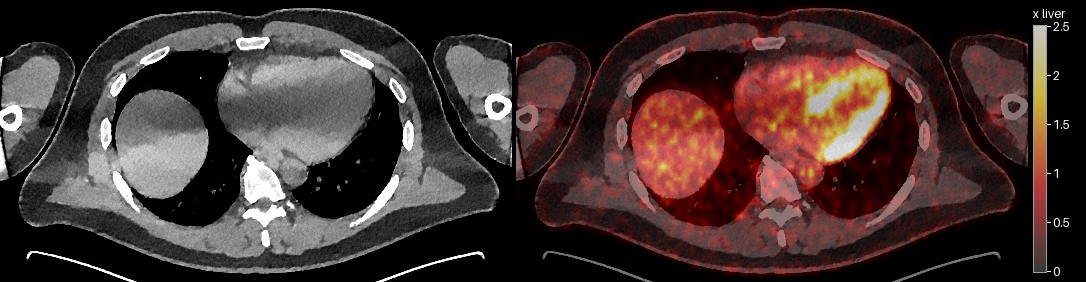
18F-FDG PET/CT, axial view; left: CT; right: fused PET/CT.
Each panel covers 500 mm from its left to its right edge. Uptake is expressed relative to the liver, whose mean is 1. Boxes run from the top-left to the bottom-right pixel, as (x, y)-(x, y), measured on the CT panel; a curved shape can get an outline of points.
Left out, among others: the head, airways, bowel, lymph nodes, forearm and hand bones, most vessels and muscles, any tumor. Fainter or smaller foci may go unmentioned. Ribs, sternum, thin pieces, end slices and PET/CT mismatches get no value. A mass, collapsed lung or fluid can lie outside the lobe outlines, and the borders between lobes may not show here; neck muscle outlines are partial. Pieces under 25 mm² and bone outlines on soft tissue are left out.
Lower chest and upper abdomen.
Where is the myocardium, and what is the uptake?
Outline (343, 64) (359, 68) (370, 79) (373, 88) (370, 109) (353, 137) (337, 154) (322, 160) (306, 160) (298, 150) (322, 150) (345, 132) (363, 103) (365, 85) (356, 75) (338, 72) (318, 84) (279, 120) (275, 111) (298, 84); mean uptake 2.2 times the liver's.
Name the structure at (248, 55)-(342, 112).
Right ventricle, mean uptake 1.0 times the liver's.
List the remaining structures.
Left humerus: (485, 94)-(511, 119); mean uptake 0.1 times the liver's
Left deep back muscles: (271, 219)-(319, 247); mean uptake 0.3 times the liver's
Vertebrae (parts of two levels): (244, 161)-(283, 202) and (244, 209)-(284, 226) and (262, 232)-(269, 246); mean uptake 0.6 times the liver's
Right lower lobe: (136, 129)-(251, 226) and (206, 115)-(212, 119); mean uptake 0.4 times the liver's
Right atrium: (218, 78)-(271, 137); mean uptake 0.8 times the liver's
Left ribs: (341, 50)-(373, 67) and (391, 79)-(405, 103) and (403, 122)-(413, 150) and outline (395, 176) (396, 186) (385, 203) (360, 223) (349, 226) (371, 209) (378, 196)
Liver: (115, 89)-(208, 199); mean uptake on this slice 1.0 times the whole liver's mean
Right humerus: (0, 104)-(22, 131); mean uptake 0.2 times the liver's
Left atrium: (255, 127)-(297, 152); mean uptake 1.0 times the liver's
Left lower lobe: (293, 141)-(400, 218); mean uptake 0.2 times the liver's
Left ventricle: (280, 73)-(364, 150); mean uptake 1.7 times the liver's
Left upper lobe: (356, 81)-(403, 149); mean uptake 0.2 times the liver's
Right middle lobe: (115, 51)-(226, 116); mean uptake 0.1 times the liver's
Aorta: (281, 158)-(306, 186); mean uptake 1.1 times the liver's
Right ribs: (140, 47)-(166, 64) and (111, 75)-(125, 97) and (101, 119)-(111, 149) and outline (114, 173) (117, 173) (126, 186) (130, 188) (131, 197) (140, 212) (121, 194) (114, 180)
Right deep back muscles: (212, 219)-(259, 251); mean uptake 0.3 times the liver's
Sternum: (236, 36)-(269, 49)